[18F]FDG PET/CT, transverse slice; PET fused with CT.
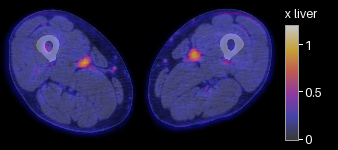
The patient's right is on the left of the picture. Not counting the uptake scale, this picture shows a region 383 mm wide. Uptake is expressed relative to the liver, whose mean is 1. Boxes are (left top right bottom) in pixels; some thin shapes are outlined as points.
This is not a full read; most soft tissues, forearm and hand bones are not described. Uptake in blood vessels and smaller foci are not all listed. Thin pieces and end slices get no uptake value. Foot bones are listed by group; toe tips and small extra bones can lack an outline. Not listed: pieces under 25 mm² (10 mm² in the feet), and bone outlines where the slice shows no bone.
Thigh level.
Left femur (220 33 243 59): mean uptake 0.2 times the liver's. The right femur is at (36 35 59 61), mean uptake 0.2 times the liver's.